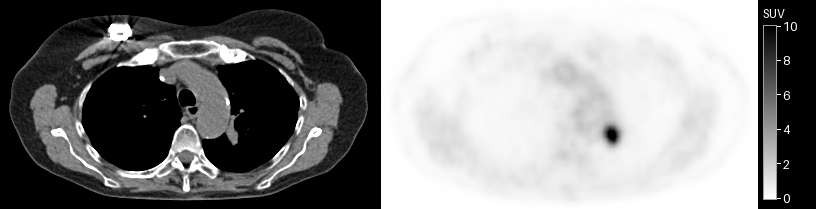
PET/CT with FDG, axial view; CT on the left, PET in inverted gray scale on the right.
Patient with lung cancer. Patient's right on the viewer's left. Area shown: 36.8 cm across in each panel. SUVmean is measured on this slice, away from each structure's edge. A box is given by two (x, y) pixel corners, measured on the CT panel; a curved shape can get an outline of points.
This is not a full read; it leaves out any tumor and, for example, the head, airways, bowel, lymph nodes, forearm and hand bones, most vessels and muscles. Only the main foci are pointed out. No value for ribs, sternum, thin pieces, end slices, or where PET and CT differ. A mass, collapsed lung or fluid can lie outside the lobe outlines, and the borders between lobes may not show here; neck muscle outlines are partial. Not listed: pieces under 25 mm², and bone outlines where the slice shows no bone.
Thoracic level.
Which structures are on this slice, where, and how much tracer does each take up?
Outlined structures:
- Left lower lobe: (203, 138)-(270, 171); SUVmean 0.6
- Left upper lobe: (219, 61)-(298, 157); SUVmean 0.4
- Right upper lobe: (83, 66)-(181, 169); SUVmean 0.4
- Aorta: (188, 67)-(230, 138); SUVmean 1.9
- Left deep back muscles: (191, 173)-(213, 188); SUVmean 0.8
- Right deep back muscles: (159, 173)-(181, 186); SUVmean 0.7
- Left scapula: outline (315, 127) (321, 131) (317, 136) (311, 137) (307, 141) (304, 151) (288, 167) (276, 173) (267, 186) (261, 187) (265, 180) (286, 166) (302, 150) (310, 131)
- Right scapula: outline (58, 128) (60, 128) (65, 133) (73, 152) (77, 156) (95, 168) (105, 177) (113, 180) (116, 185) (113, 186) (106, 184) (103, 176) (100, 173) (86, 166) (73, 155) (70, 151) (69, 143) (63, 137) (54, 136) (52, 134) (52, 130)
- Sternum: (161, 40)-(217, 56)
- Vertebrae (parts of two levels): (172, 126)-(203, 152) and (172, 157)-(182, 168) and (191, 158)-(215, 177) and (157, 167)-(171, 176) and (183, 175)-(188, 191)
- Right ribs: (117, 53)-(143, 66) and (78, 84)-(90, 106) and (77, 122)-(84, 135) and (86, 146)-(99, 162) and outline (170, 151) (172, 153) (171, 161) (150, 177) (131, 177) (119, 172) (141, 172) (142, 170) (152, 169) (159, 165)
- Left ribs: (236, 50)-(254, 61) and (282, 71)-(293, 85) and (300, 96)-(305, 109) and (296, 116)-(302, 132) and (269, 146)-(288, 168) and (199, 151)-(216, 171)
A focus of increased uptake lies in the left lung field, in or next to the left upper lobe, at (222, 124)-(239, 145); peak above SUV 10, the top of the scale.